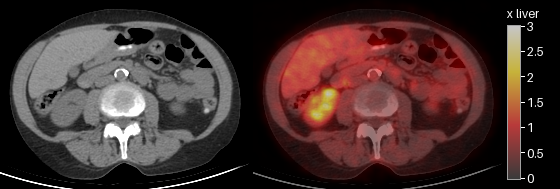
PET/CT with FDG, axial slice; CT on the left, PET fused with CT on the right.
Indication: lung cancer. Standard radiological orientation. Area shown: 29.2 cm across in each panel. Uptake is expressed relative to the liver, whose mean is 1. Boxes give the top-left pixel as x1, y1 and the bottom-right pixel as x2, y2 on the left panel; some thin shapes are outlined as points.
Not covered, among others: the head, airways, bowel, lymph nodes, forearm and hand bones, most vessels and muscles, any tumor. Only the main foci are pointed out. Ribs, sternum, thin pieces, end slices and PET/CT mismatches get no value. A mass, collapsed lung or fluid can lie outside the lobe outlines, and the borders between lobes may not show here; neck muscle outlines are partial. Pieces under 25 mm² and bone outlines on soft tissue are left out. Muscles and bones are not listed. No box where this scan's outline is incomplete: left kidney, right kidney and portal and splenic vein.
Abdomen.
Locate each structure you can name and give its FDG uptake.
Anatomy and uptake:
- Gallbladder: x1=70 y1=67 x2=78 y2=75
- Liver: outline 91,28 116,30 117,33 96,55 71,66 62,86 49,88 39,96 31,97 30,75 41,83 43,79 39,70 47,71 51,78 60,63 67,68 80,56 77,51 74,53 62,47 47,48 42,53 47,63 40,62 34,68 44,48 53,39 73,30; mean uptake on this slice 1.0 times the whole liver's mean
- Stomach with its contents: x1=111 y1=28 x2=153 y2=52; about 0.8 x liver
- Aorta: x1=114 y1=69 x2=128 y2=81
- IVC: x1=95 y1=75 x2=112 y2=86
On PET there is increased uptake at x1=59 y1=90 x2=81 y2=118, in or next to the right kidney (up to 2.9 x liver).